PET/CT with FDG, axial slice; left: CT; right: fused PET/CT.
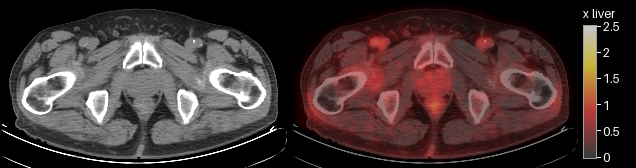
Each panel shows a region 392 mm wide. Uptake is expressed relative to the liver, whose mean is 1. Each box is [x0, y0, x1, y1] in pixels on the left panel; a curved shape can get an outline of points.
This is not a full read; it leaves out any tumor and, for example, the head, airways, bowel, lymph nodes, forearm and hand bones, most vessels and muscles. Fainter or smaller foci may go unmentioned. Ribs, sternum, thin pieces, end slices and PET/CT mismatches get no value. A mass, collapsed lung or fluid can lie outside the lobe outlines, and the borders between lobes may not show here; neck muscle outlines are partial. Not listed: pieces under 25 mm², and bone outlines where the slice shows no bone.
Pelvis.
The left femoral artery is at [194, 39, 201, 46]. Right femoral artery at [79, 38, 88, 46]. Left femoral vein: [186, 39, 193, 48]. Right femoral vein: [89, 39, 96, 47]. The left gluteus maximus is at [153, 111, 255, 143], mean uptake 0.3 times the liver's. The right gluteus maximus is at [36, 112, 131, 144], mean uptake 0.3 times the liver's. Left iliopsoas, [207, 44, 232, 64], mean uptake 0.2 times the liver's. Right iliopsoas, [51, 43, 76, 64], mean uptake 0.4 times the liver's. The left ischium is at [178, 90, 197, 123], mean uptake 0.4 times the liver's. Left hip bone, [143, 39, 161, 68], mean uptake 0.5 times the liver's. Right ischium, [86, 91, 107, 122], mean uptake 0.5 times the liver's. Right pubic bone, [123, 41, 141, 68], mean uptake 0.5 times the liver's. Left femur [209, 67, 265, 109]: mean uptake 0.2 times the liver's. Right femur, [22, 70, 75, 114], mean uptake 0.3 times the liver's.